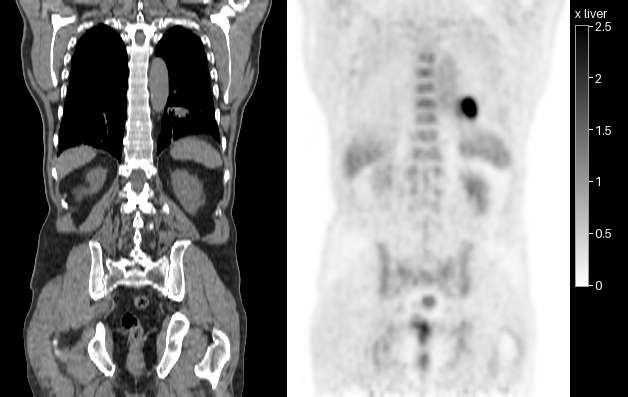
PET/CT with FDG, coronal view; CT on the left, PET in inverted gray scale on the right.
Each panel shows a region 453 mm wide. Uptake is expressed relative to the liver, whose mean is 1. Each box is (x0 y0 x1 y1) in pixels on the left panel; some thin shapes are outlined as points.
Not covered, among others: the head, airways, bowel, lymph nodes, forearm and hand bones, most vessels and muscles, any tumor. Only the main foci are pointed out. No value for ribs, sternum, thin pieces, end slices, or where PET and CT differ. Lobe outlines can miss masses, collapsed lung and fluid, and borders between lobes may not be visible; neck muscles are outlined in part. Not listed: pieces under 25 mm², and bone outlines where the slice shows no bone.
The plane lies in the back part of the trunk.
On this slice:
Left kidney: (172 169 203 212); mean uptake 1.0 times the liver's
Right kidney: (88 169 105 193)
Liver: (58 147 95 177); here 1.0 times the whole liver's mean
Left lower lobe: (158 56 218 152) and (155 53 159 55); mean uptake 0.4 times the liver's
Right lower lobe: (59 66 127 162); mean uptake 0.4 times the liver's
Left upper lobe: (155 25 211 96); mean uptake 0.4 times the liver's
Right upper lobe: (67 25 126 96); mean uptake 0.4 times the liver's
Spleen: (170 138 221 168); mean uptake 0.9 times the liver's
Aorta: (150 56 168 112); mean uptake 0.8 times the liver's
Left deep back muscles: (144 216 174 246) and (144 0 163 21); mean uptake 0.3 times the liver's
Right deep back muscles: (99 209 130 255) and (116 0 135 21); mean uptake 0.3 times the liver's
Left gluteus maximus: (232 309 234 324)
Right gluteus maximus: (32 278 71 396); mean uptake 0.3 times the liver's
Left gluteus medius: (185 250 231 330); mean uptake 0.2 times the liver's
Right gluteus medius: (55 244 90 321); mean uptake 0.3 times the liver's
Left gluteus minimus: (192 316 200 321)
Left hip bone: (157 313 188 377); mean uptake 0.7 times the liver's
Left ilium: (167 241 189 299); mean uptake 0.8 times the liver's
Right hip bone: (88 322 114 374); mean uptake 0.6 times the liver's
Right ilium: (89 241 103 299); mean uptake 0.9 times the liver's
Sacrum: (103 256 168 293); mean uptake 0.8 times the liver's
Left clavicle: (205 0 209 2)
Left femur: (195 331 229 387); mean uptake 0.2 times the liver's
Left humerus: (229 0 248 12)
Left scapula: outline 224,3 226,3 226,5 227,6 229,6 229,8 230,9 232,9 232,12 233,13 233,15 230,15 228,19 228,46 229,47 229,55 230,56 230,83 228,84 228,93 227,94 227,102 225,102 225,100 224,99 224,94 226,93 226,91 228,87 228,84 229,83 229,50 227,46 227,41 225,37 225,34 224,33 224,31 223,30 221,30 221,28 220,27 218,27 218,25 217,24 214,24 214,22 213,21 211,21 211,19 210,18 210,16 212,16 213,15 213,13 220,13 221,12 221,9 222,8 222,6 224,5; mean uptake 0.5 times the liver's
Right scapula: outline 53,13 57,13 62,19 73,19 69,24 65,24 64,27 59,27 55,31 52,68 56,83 53,83 51,77 51,44 54,33; mean uptake 0.5 times the liver's
Vertebrae (parts of 17 levels): (138 3 141 8) and (136 13 143 21) and (118 19 161 33) and (130 31 151 49) and (130 50 149 65) and (128 66 146 80) and (128 81 147 96) and (128 97 148 108) and (128 109 150 124) and (126 128 151 143) and (126 144 151 165) and (125 166 134 177) and (141 166 151 177) and (120 184 152 212) and (121 203 125 212) and (148 203 154 212) and (163 206 168 212) and (133 213 142 227) and (133 228 140 246) and (131 244 143 258) and (124 259 134 265) and (136 259 146 265); mean uptake 1.0 times the liver's
Right ribs: (106 19 118 27) and (78 22 91 30) and (121 31 127 43) and (68 38 75 49) and (127 47 130 52) and (65 56 69 65) and (62 72 67 80) and (61 88 65 96) and (59 106 61 118) and (54 134 57 146) and (119 166 123 174) and (52 169 55 177) and (62 200 66 208)
Left ribs: (163 19 197 27) and (153 34 161 43) and (202 38 209 46) and (150 47 152 55) and (207 53 213 62) and (211 69 216 80) and (213 84 217 99) and (216 109 219 124) and (222 138 225 149) and (152 166 155 174) and (225 172 228 180) and (216 209 220 215)
A focus of increased uptake lies in the left lung field, in or next to the left lower lobe, at (171 97 190 118); peak above 2.5 times the liver's mean, the top of the scale.